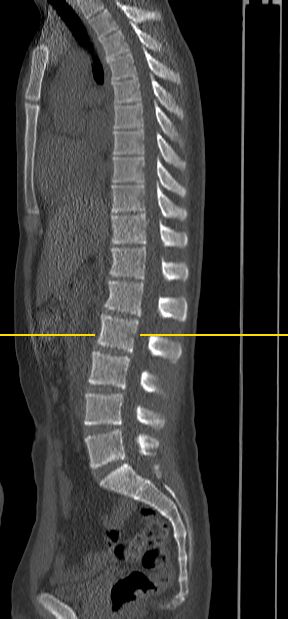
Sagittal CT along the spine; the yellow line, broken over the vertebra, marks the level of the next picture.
Level: L2.
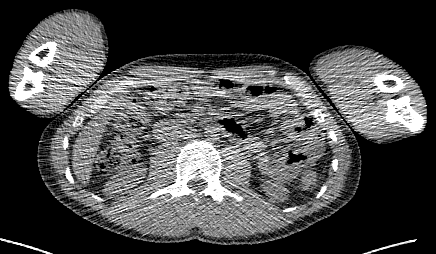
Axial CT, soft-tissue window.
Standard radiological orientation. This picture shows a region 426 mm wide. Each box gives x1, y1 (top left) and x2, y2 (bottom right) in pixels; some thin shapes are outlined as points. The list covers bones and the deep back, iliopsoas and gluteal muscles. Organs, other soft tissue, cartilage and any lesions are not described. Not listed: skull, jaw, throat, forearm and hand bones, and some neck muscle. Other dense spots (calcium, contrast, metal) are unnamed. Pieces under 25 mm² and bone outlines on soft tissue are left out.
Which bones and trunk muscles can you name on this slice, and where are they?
L2 vertebra: x1=152 y1=141 x2=240 y2=200. The left 8th rib is at x1=318 y1=115 x2=324 y2=121. The left 10th rib is at x1=333 y1=160 x2=336 y2=169. Left 11th rib: x1=317 y1=187 x2=325 y2=196. Right 10th rib: x1=64 y1=138 x2=66 y2=147. The right 11th rib is at x1=66 y1=169 x2=71 y2=181. Left deep back muscles at x1=201 y1=199 x2=277 y2=234. Right deep back muscles at x1=112 y1=198 x2=193 y2=234. Left psoas at x1=223 y1=147 x2=248 y2=186. Right psoas: x1=150 y1=145 x2=174 y2=185.